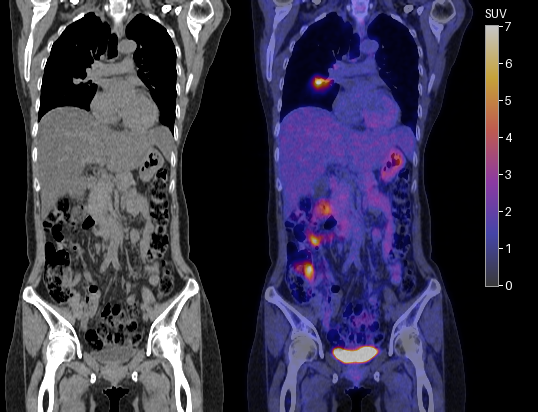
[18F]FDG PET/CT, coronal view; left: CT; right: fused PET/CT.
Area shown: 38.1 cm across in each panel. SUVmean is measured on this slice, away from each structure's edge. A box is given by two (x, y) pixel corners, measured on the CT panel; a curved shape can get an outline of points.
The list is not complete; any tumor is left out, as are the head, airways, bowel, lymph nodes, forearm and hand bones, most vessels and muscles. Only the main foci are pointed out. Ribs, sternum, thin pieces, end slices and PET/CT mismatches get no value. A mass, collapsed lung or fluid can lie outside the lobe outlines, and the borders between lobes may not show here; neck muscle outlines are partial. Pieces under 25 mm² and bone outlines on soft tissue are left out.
The plane lies in the middle of the trunk.
Bladder (92, 346)-(135, 362): peak above the display maximum of SUV 7. The gallbladder is at (73, 176)-(84, 196). The liver is at (37, 107)-(167, 218), mean SUV 1.8. Lower lobe of the left lung: (160, 112)-(174, 132). Lower lobe of the right lung, (38, 77)-(92, 115), mean SUV 0.4, well below the liver. The middle lobe of the right lung is at (58, 77)-(67, 81) and (92, 84)-(95, 91) and (84, 92)-(91, 95). Upper lobe of the left lung (126, 15)-(175, 113): mean SUV 0.4, well below the liver. Upper lobe of the right lung (43, 13)-(109, 78): mean SUV 0.4, well below the liver. The pancreas is at (88, 172)-(134, 211), mean SUV 1.9, similar to the liver. The stomach with its contents is at (138, 148)-(163, 181), mean SUV 3.0, above the liver. The heart muscle is at outline (138, 90) (145, 92) (154, 101) (158, 110) (155, 123) (147, 130) (132, 130) (125, 126) (119, 117) (121, 110) (126, 119) (133, 125) (142, 127) (150, 123) (153, 117) (153, 109) (145, 98) (136, 93), mean SUV 2.0, similar to the liver. The left atrium is at (104, 79)-(134, 108), mean SUV 1.3, below the liver. Right atrium (91, 92)-(116, 123): mean SUV 1.3, below the liver. Left ventricle (122, 94)-(152, 126): mean SUV 1.7, similar to the liver. The aorta is at (107, 230)-(120, 256) and (118, 41)-(135, 53), mean SUV 1.4, below the liver. Left common iliac artery at (112, 257)-(118, 269). Left iliac artery at (141, 303)-(144, 310). Right common iliac artery: (101, 257)-(111, 271). Right iliac artery: (79, 303)-(81, 308). Left external iliac vein at (142, 311)-(147, 321). Right external iliac vein at (76, 309)-(81, 319). Portal or splenic vein at (101, 172)-(106, 177). The pulmonary artery is at (89, 58)-(132, 78), mean SUV 1.3, below the liver. The left gluteus medius is at (187, 296)-(198, 336), mean SUV 0.9. Right gluteus medius (23, 311)-(34, 344): mean SUV 0.7. Left gluteus minimus, (178, 302)-(189, 340), mean SUV 0.9. Right gluteus minimus, (30, 305)-(45, 340), mean SUV 0.8. Left iliopsoas muscle (143, 290)-(180, 319) and (171, 367)-(173, 372): mean SUV 0.8. Right iliopsoas muscle (46, 296)-(78, 323): mean SUV 0.8. Left iliac bone and acetabulum, outline (190, 277) (196, 281) (197, 291) (187, 297) (181, 305) (173, 324) (175, 332) (172, 334) (160, 334) (153, 341) (149, 355) (146, 355) (149, 333) (154, 320) (170, 303) (179, 297), mean SUV 1.0. Left ischiopubic ramus: (131, 371)-(137, 381). The right iliac bone and acetabulum are at outline (25, 287) (31, 287) (42, 302) (46, 303) (70, 324) (78, 341) (80, 357) (78, 357) (77, 350) (66, 340) (60, 340) (59, 338) (51, 340) (49, 338) (51, 328) (46, 318) (36, 304) (23, 299), mean SUV 1.0. The right ischiopubic ramus is at (90, 373)-(94, 383). The left clavicle is at (162, 6)-(170, 12). The right clavicle is at (70, 0)-(77, 3). Left femur (152, 331)-(191, 411): mean SUV 0.5. The right femur is at (37, 337)-(73, 411), mean SUV 0.5. Left humerus (187, 0)-(212, 23): mean SUV 0.3. Right humerus: (30, 0)-(50, 6). Left scapula, (187, 15)-(200, 40) and (186, 73)-(191, 89) and (175, 6)-(180, 14), mean SUV 1.1. Right scapula, outline (34, 6) (48, 6) (48, 8) (45, 14) (34, 24) (28, 80) (26, 80) (24, 76) (24, 52) (32, 31), mean SUV 1.1. Vertebrae (parts of three levels) (109, 0)-(127, 3) and (109, 4)-(125, 16) and (114, 17)-(120, 21): mean SUV 2.0. Right ribs at (73, 13)-(83, 21) and (57, 26)-(65, 35) and (47, 43)-(51, 51) and (41, 58)-(46, 68) and (37, 79)-(41, 91) and (35, 99)-(39, 111) and (32, 124)-(36, 136) and (33, 148)-(36, 160) and (35, 178)-(39, 190). Left ribs at (150, 15)-(159, 21) and (167, 30)-(173, 36) and (176, 47)-(179, 57) and (176, 66)-(179, 76) and (176, 84)-(178, 95) and (176, 107)-(178, 117) and (174, 127)-(177, 139) and (171, 154)-(174, 166) and (169, 182)-(173, 190).
A focus of increased uptake lies in the right lung field, in or next to the upper lobe of the right lung, at (69, 75)-(89, 91); peak above the display maximum of SUV 7.
Further areas of uptake in the abdomen or pelvis: (62, 262)-(70, 278), (68, 236)-(77, 244) and (79, 204)-(87, 212); brightest of these: peak above the display maximum of SUV 7.